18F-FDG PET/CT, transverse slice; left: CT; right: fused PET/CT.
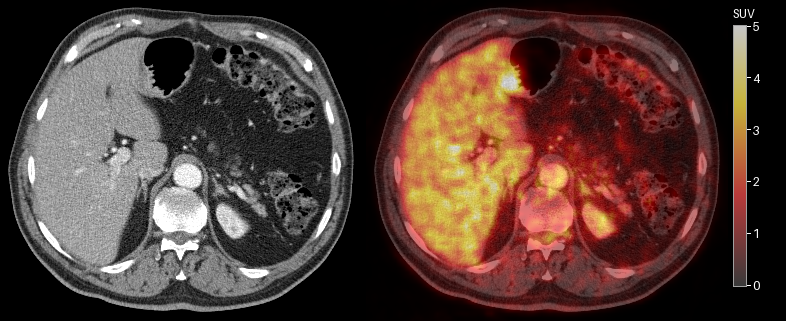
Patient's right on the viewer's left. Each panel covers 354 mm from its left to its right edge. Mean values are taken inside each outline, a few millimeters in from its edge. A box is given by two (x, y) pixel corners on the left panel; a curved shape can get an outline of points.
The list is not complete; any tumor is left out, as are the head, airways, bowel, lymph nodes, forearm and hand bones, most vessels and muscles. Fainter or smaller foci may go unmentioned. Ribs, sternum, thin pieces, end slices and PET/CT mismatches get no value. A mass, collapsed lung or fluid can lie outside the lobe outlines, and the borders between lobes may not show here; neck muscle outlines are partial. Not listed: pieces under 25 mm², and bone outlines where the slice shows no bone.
The slice passes through the abdomen.
On this slice:
- Left adrenal gland: (213, 178)-(226, 197)
- Right adrenal gland: (136, 178)-(150, 202)
- Left kidney: (216, 205)-(246, 237); SUVmean about 2.7
- Liver: (34, 37)-(167, 264); SUVmean about 3.0
- Pancreas: (245, 186)-(266, 216)
- Stomach: (142, 35)-(196, 97); SUVmean about 0.7; in or next to it: peak over SUV 5, where the scale ends
- Aorta: (173, 163)-(201, 188); SUVmean about 2.8
- Inferior vena cava: (137, 162)-(163, 179); SUVmean about 3.0
- Portal and splenic vein: (105, 146)-(130, 174) and (231, 185)-(247, 201); SUVmean about 2.5
- Left deep back muscles: (185, 252)-(244, 293); SUVmean about 0.8
- Right deep back muscles: (114, 254)-(175, 291); SUVmean about 0.9
- Vertebrae (parts of two levels): (154, 200)-(206, 233) and (160, 238)-(196, 257) and (176, 271)-(184, 279); SUVmean about 1.9
- Right ribs: (37, 100)-(46, 119) and (28, 157)-(33, 184) and (40, 223)-(70, 257) and (103, 260)-(133, 271)
- Left ribs: (325, 101)-(333, 124) and (333, 154)-(340, 174) and (314, 211)-(330, 237) and (239, 268)-(266, 278)